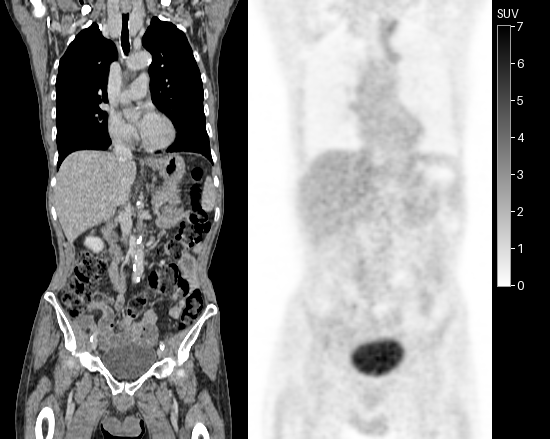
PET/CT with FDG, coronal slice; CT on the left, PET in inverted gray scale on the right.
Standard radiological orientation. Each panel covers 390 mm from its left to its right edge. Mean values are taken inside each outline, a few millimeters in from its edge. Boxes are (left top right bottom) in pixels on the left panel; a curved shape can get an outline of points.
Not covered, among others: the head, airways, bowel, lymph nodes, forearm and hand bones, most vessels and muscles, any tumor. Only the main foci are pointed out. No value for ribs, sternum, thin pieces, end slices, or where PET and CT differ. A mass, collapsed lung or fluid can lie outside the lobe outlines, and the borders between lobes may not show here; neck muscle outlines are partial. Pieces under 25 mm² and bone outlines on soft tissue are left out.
The plane lies in the middle of the trunk.
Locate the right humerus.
At (30 0 44 18).
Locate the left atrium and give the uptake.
At (137 107 155 134) and (124 109 133 115); SUVmean 1.7.
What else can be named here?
Left femur: (192 422 208 438) and (176 368 183 376); SUVmean 0.6
Right upper lobe: (56 23 116 115); SUVmean 0.4
Pulmonary artery: (122 75 147 100); SUVmean 1.8
Left external iliac or femoral vein: (157 347 162 355)
Right middle lobe: (56 107 107 140); SUVmean 0.4
Left hip bone: outline 166,356 170,356 175,360 170,374 162,378 157,378 155,374 146,376 132,395 129,395 124,386 140,379 155,362; SUVmean 1.1
Right iliopsoas: (66 315 87 348) and (56 371 72 393); SUVmean 1.3
Right iliac artery: (91 332 95 340)
Right gluteus medius: (33 317 47 354); SUVmean 0.8
Right gluteus minimus: (48 306 58 350); SUVmean 0.7
Right clavicle: (82 6 89 14)
Right ribs: (82 21 91 27) and (66 36 73 44) and (54 60 58 68) and (51 75 55 83) and (51 92 55 98) and (51 107 55 117) and (51 128 55 140) and (54 150 57 162) and (51 176 55 185) and (51 206 55 218)
Left thyroid lobe: (128 6 138 35); SUVmean 1.5
Right thyroid lobe: (118 19 120 33)
Left gluteus medius: (204 326 217 363); SUVmean 0.8
Left ilium: outline 207,304 214,304 216,312 210,314 203,321 187,351 186,359 178,361 178,349 182,341 192,329 192,326 201,318; SUVmean 1.2
Right common iliac artery: (131 281 133 286)
Right femur: (35 407 53 438) and (68 360 72 365); SUVmean 0.6
Portal and splenic vein: (155 203 161 207)
Left iliopsoas: outline 199,315 197,322 191,326 191,329 180,341 177,350 173,354 166,354 166,334 175,334 181,328 191,325 and (176 377 194 402); SUVmean 1.1
Left lower lobe: (165 124 211 160); SUVmean 0.3
Stomach: (147 152 184 185); SUVmean 1.5
Right kidney: (82 229 104 252)
Spleen: (201 174 214 211); SUVmean 1.4
Right ilium, acetabulum and pubic bone: outline 47,291 50,291 55,296 58,307 69,323 75,341 75,350 81,353 82,351 87,351 90,355 97,356 100,363 111,375 111,378 122,385 121,391 113,395 104,374 99,370 87,369 82,365 78,355 72,354 70,350 65,348 65,336 58,322 56,308 44,297; SUVmean 1.2
Aorta: (131 201 144 280) and (127 53 150 70); SUVmean 1.6
Right external iliac or femoral vein: (91 338 95 348)
Left clavicle: (161 0 169 5)
Left ventricle: (143 116 170 143); SUVmean 1.8
Left external iliac artery: (159 341 163 348)
Left ribs: (159 15 169 20) and (176 24 185 31) and (193 51 198 61) and (201 73 205 82) and (204 90 206 98) and (204 105 207 113) and (206 124 211 136) and (210 148 215 160) and (214 174 217 185) and (215 206 217 218)
Inferior vena cava: (117 186 130 247) and (112 141 131 166); SUVmean 1.6
Liver: (54 150 135 243); SUVmean 2.0
Myocardium: outline 156,114 164,114 175,126 175,140 166,147 147,149 141,142 141,135 148,144 163,144 170,138 170,129; SUVmean 1.6
Left upper lobe: (142 17 203 128); SUVmean 0.4
Urinary bladder: (102 343 155 378); peak SUV 6.8 in this picture
Left gluteus minimus: (193 325 208 369); SUVmean 0.6
Right atrium: (108 114 135 143); SUVmean 1.6
Pancreas: (152 184 181 203); SUVmean 1.5
Right lower lobe: (57 131 109 168); SUVmean 0.3
Focal uptake in the lower neck or upper chest, left of the midline, next to the left upper lobe and the left thyroid lobe, at (139 24 144 31): peak SUV 3.0 in this picture.